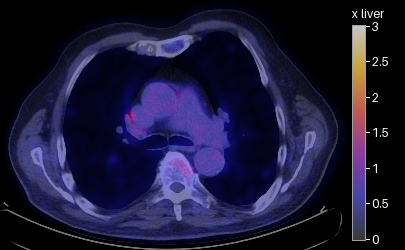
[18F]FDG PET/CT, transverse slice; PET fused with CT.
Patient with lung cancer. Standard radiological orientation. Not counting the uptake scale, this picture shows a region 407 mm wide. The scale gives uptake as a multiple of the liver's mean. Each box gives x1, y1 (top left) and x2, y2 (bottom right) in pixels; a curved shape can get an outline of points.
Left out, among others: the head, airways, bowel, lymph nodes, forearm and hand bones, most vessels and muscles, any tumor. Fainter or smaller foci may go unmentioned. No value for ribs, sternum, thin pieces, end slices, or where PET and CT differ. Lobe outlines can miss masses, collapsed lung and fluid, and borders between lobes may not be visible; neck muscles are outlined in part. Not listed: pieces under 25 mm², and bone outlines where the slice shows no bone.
Thoracic level.
| Structure | Location | Uptake |
|---|---|---|
| left lower lobe | x1=205 y1=151 x2=275 y2=205 | mean uptake 0.2 times the liver's |
| right lower lobe | x1=75 y1=151 x2=161 y2=209 | mean uptake 0.2 times the liver's |
| left upper lobe | x1=175 y1=33 x2=277 y2=159 | mean uptake 0.2 times the liver's |
| right upper lobe | x1=64 y1=49 x2=161 y2=175 | mean uptake 0.2 times the liver's |
| aorta | x1=141 y1=83 x2=176 y2=116 and x1=194 y1=147 x2=224 y2=175 | mean uptake 0.7 times the liver's |
| pulmonary artery | x1=171 y1=92 x2=226 y2=147 | mean uptake 0.7 times the liver's |
| left deep back muscles | x1=183 y1=202 x2=212 y2=221 | mean uptake 0.4 times the liver's |
| right deep back muscles | x1=140 y1=201 x2=172 y2=220 | mean uptake 0.3 times the liver's |
| left scapula | outline 309,131 314,133 314,141 304,153 296,175 287,187 281,191 283,185 291,179 300,163 305,149 305,136 | - |
| right scapula | outline 35,148 41,150 43,167 50,180 68,193 72,201 64,197 52,185 43,169 34,162 31,151 | - |
| sternum | x1=152 y1=35 x2=189 y2=56 | - |
| vertebrae (parts of two levels) | x1=148 y1=153 x2=209 y2=207 and x1=174 y1=203 x2=180 y2=219 | mean uptake 0.8 times the liver's |
| right ribs | x1=66 y1=55 x2=93 y2=94 and x1=57 y1=137 x2=65 y2=166 and x1=63 y1=174 x2=73 y2=189 and x1=155 y1=178 x2=159 y2=185 and x1=78 y1=198 x2=101 y2=216 | - |
| left ribs | outline 241,39 244,39 250,45 262,65 267,78 265,84 261,80 253,56 and x1=276 y1=107 x2=284 y2=131 and x1=278 y1=147 x2=285 y2=165 and x1=195 y1=178 x2=215 y2=201 and outline 277,179 280,180 280,184 271,201 263,209 251,213 255,208 254,204 | - |